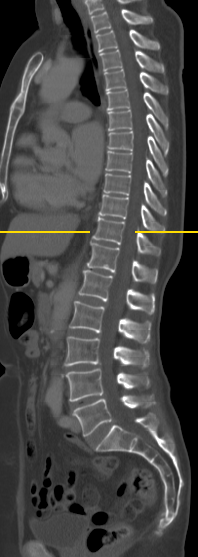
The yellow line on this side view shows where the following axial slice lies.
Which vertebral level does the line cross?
The slice is at T11.
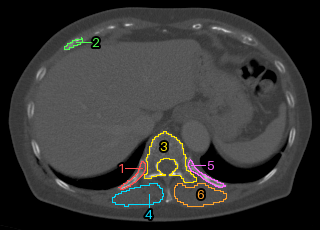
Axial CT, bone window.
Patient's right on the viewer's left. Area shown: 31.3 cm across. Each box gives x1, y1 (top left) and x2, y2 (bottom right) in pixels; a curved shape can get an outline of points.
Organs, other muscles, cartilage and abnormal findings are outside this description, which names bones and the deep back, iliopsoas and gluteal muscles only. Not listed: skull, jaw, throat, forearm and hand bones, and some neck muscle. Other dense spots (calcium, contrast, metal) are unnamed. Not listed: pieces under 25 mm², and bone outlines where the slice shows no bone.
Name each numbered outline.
1: right 11th rib
2: right 6th rib
3: T11 vertebra
4: right deep back muscles
5: left 11th rib
6: left deep back muscles
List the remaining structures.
Part of T10: x1=166 y1=188 x2=171 y2=201
Left 6th rib: x1=242 y1=36 x2=256 y2=45
Left 7th rib: x1=275 y1=60 x2=283 y2=72
Left 8th rib: x1=286 y1=91 x2=293 y2=105
Left 9th rib: x1=289 y1=128 x2=294 y2=145
Left 10th rib: x1=260 y1=168 x2=276 y2=182
Right 7th rib: x1=37 y1=68 x2=45 y2=79
Right 8th rib: x1=27 y1=102 x2=33 y2=118
Right 9th rib: x1=32 y1=140 x2=39 y2=158
Right 10th rib: x1=55 y1=179 x2=74 y2=192